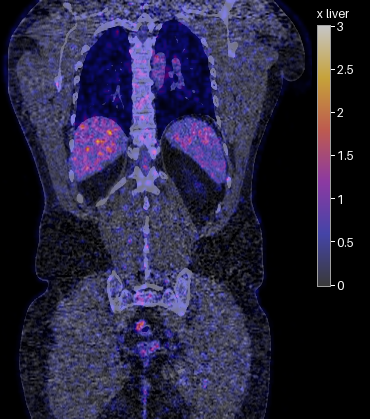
PET/CT with FDG, coronal view; PET fused with CT.
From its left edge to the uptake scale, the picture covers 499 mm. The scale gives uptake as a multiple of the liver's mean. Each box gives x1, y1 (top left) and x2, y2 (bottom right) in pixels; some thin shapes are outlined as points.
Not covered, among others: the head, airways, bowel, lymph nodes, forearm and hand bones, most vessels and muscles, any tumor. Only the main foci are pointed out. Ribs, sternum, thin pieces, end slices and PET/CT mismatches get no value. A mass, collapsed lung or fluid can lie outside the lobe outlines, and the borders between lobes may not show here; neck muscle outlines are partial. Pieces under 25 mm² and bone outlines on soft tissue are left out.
The plane lies in the back part of the trunk.
On this slice:
Liver: x1=71 y1=117 x2=126 y2=181; mean uptake on this slice 1.0 times the whole liver's mean
Left lower lobe: x1=156 y1=56 x2=214 y2=137 and x1=155 y1=44 x2=165 y2=53; mean uptake 0.3 times the liver's
Right lower lobe: x1=75 y1=47 x2=130 y2=134; mean uptake 0.4 times the liver's
Left upper lobe: x1=156 y1=21 x2=210 y2=94; mean uptake 0.4 times the liver's
Right upper lobe: x1=83 y1=29 x2=128 y2=66; mean uptake 0.4 times the liver's
Spleen: x1=165 y1=120 x2=225 y2=184; mean uptake 0.8 times the liver's
Aorta: x1=152 y1=53 x2=165 y2=93; mean uptake 0.8 times the liver's
Pulmonary artery: x1=175 y1=64 x2=179 y2=69
Left deep back muscles: x1=150 y1=188 x2=189 y2=283 and x1=149 y1=0 x2=166 y2=17; mean uptake 0.2 times the liver's
Right deep back muscles: x1=101 y1=186 x2=143 y2=286 and x1=124 y1=0 x2=140 y2=21; mean uptake 0.2 times the liver's
Left gluteus maximus: x1=180 y1=277 x2=248 y2=418; mean uptake 0.2 times the liver's
Right gluteus maximus: x1=51 y1=272 x2=125 y2=418; mean uptake 0.2 times the liver's
Left ilium: x1=173 y1=268 x2=190 y2=315; mean uptake 0.5 times the liver's
Left ischium: x1=178 y1=369 x2=181 y2=373
Right ilium: x1=107 y1=271 x2=121 y2=310; mean uptake 0.4 times the liver's
Sacrum: x1=116 y1=283 x2=176 y2=313; mean uptake 0.6 times the liver's
Left scapula: outline 225,0 234,0 226,21 228,39 231,42 235,41 236,44 232,58 228,55 226,26 220,18 213,15 219,11 and x1=187 y1=10 x2=204 y2=14; mean uptake 0.4 times the liver's
Right scapula: outline 64,3 68,3 70,4 70,8 72,10 72,11 74,13 75,13 76,15 78,16 78,18 76,19 76,25 75,27 73,29 73,30 70,31 67,35 67,37 65,40 65,43 64,44 64,46 62,48 62,53 61,54 61,58 60,59 60,62 59,63 59,72 61,76 61,83 59,86 59,90 57,90 57,88 55,84 55,76 57,75 57,73 58,72 58,67 59,66 59,62 60,61 60,53 61,52 61,48 62,47 62,45 64,43 64,41 65,40 65,37 66,36 66,34 67,32 69,30 69,29 72,28 74,25 74,18 73,17 73,15 71,14 71,13 69,11 68,11 67,9 65,8 65,7 63,5 and x1=92 y1=12 x2=100 y2=15 and x1=81 y1=13 x2=84 y2=17
Vertebrae (parts of 17 levels): x1=143 y1=4 x2=147 y2=8 and x1=138 y1=13 x2=153 y2=21 and x1=122 y1=19 x2=140 y2=30 and x1=147 y1=22 x2=154 y2=31 and x1=132 y1=37 x2=151 y2=53 and x1=131 y1=53 x2=150 y2=68 and x1=132 y1=69 x2=151 y2=81 and x1=131 y1=82 x2=152 y2=97 and x1=132 y1=97 x2=153 y2=112 and x1=132 y1=113 x2=154 y2=128 and x1=133 y1=129 x2=154 y2=144 and x1=149 y1=147 x2=154 y2=157 and x1=133 y1=148 x2=138 y2=159 and x1=129 y1=166 x2=157 y2=191 and x1=154 y1=186 x2=158 y2=194 and x1=131 y1=189 x2=135 y2=195 and x1=143 y1=196 x2=148 y2=208 and x1=143 y1=217 x2=148 y2=232 and x1=143 y1=239 x2=147 y2=251 and x1=144 y1=259 x2=147 y2=266 and x1=144 y1=270 x2=148 y2=277; mean uptake 0.7 times the liver's
Right ribs: outline 115,19 120,19 122,24 112,25 111,27 104,28 103,30 94,33 100,26 104,25 105,23 114,21 and x1=128 y1=37 x2=132 y2=43 and x1=82 y1=45 x2=88 y2=53 and x1=130 y1=48 x2=132 y2=56 and x1=76 y1=62 x2=81 y2=69 and x1=74 y1=76 x2=79 y2=84 and x1=73 y1=92 x2=76 y2=103 and x1=71 y1=114 x2=74 y2=124 and x1=130 y1=127 x2=132 y2=134 and x1=69 y1=139 x2=72 y2=150 and x1=127 y1=148 x2=132 y2=157 and x1=69 y1=170 x2=73 y2=179 and outline 121,179 125,179 123,184 120,187 116,188 114,191 110,192 103,203 96,204 100,199 105,198 113,186 and x1=77 y1=193 x2=81 y2=201
Left ribs: x1=177 y1=15 x2=184 y2=18 and x1=155 y1=25 x2=160 y2=28 and x1=152 y1=37 x2=154 y2=44 and x1=200 y1=38 x2=206 y2=46 and x1=208 y1=56 x2=213 y2=63 and x1=210 y1=69 x2=215 y2=75 and x1=211 y1=81 x2=215 y2=88 and x1=213 y1=95 x2=217 y2=106 and x1=216 y1=116 x2=219 y2=125 and x1=223 y1=144 x2=226 y2=154 and x1=157 y1=147 x2=159 y2=153 and x1=159 y1=171 x2=167 y2=178 and x1=227 y1=177 x2=229 y2=187 and x1=216 y1=204 x2=219 y2=211